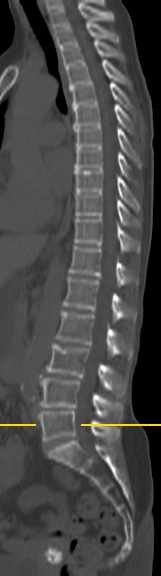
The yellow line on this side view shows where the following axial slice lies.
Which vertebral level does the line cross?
Level: L5.
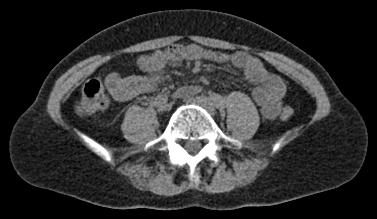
Axial CT, soft-tissue window.
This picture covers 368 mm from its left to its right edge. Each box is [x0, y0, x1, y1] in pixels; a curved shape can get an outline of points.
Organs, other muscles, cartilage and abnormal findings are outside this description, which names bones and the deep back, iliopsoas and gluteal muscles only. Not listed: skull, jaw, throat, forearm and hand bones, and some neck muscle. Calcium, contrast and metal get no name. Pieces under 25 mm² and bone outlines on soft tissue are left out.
| Structure | Location |
|---|---|
| L5 vertebra | outline 185,106 201,107 226,136 239,141 241,146 222,146 206,154 196,163 191,174 189,164 181,157 175,157 172,162 167,148 145,149 146,144 165,132 177,109 |
| left ilium | [272, 136, 284, 152] |
| right ilium | outline 77,132 107,149 111,153 111,162 92,151 |
| left deep back muscles | [200, 160, 262, 191] |
| right deep back muscles | [120, 160, 187, 194] |
| left psoas | [223, 93, 258, 135] |
| right psoas | [120, 106, 158, 143] |